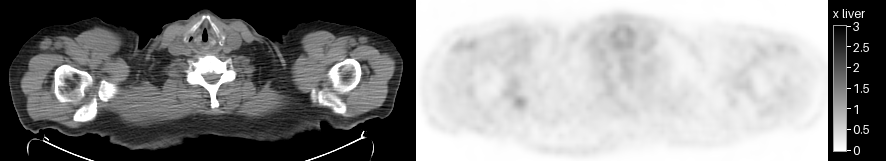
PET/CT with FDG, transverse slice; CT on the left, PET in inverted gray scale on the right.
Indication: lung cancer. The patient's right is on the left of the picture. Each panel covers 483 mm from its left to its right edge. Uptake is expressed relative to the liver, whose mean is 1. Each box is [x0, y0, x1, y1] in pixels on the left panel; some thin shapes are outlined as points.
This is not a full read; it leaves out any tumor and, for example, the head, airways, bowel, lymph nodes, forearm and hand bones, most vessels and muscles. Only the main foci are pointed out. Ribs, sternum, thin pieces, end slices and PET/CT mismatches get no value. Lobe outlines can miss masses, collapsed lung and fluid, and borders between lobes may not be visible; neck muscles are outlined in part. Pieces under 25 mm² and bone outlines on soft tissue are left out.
Lower neck.
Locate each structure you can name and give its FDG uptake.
| Structure | Location | Uptake |
|---|---|---|
| left deep back muscles (part) | [220, 86, 239, 107] | mean uptake 0.5 times the liver's |
| right deep back muscles (part) | [179, 87, 204, 108] | mean uptake 0.5 times the liver's |
| right clavicle | [98, 82, 115, 99] | - |
| left humerus | [329, 59, 360, 93] | mean uptake 0.3 times the liver's |
| right humerus | [55, 65, 90, 102] | mean uptake 0.2 times the liver's |
| left scapula | [320, 86, 344, 112] | mean uptake 0.3 times the liver's |
| right scapula | [74, 93, 97, 120] | - |
| cervical vertebrae (parts of two levels) | [186, 56, 232, 74] and [222, 70, 235, 76] and [188, 73, 200, 78] and outline 222,77 234,77 218,86 215,92 216,107 211,106 211,94 204,86 188,81 188,79 201,78 207,84 215,85 | mean uptake 0.7 times the liver's |